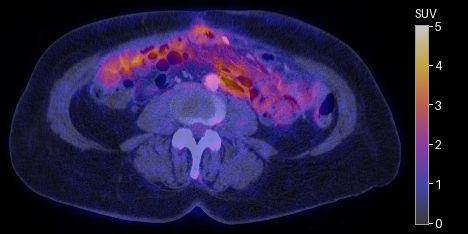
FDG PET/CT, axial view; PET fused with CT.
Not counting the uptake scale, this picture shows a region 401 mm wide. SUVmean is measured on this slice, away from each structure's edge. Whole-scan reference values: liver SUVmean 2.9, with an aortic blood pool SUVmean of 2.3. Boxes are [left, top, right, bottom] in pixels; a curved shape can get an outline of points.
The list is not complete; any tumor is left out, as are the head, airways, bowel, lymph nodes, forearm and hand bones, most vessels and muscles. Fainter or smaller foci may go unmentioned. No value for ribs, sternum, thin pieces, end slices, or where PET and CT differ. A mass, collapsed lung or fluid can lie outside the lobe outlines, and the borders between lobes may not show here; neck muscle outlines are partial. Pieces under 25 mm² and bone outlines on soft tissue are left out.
Abdominal level.
| Structure | Location | Uptake |
|---|---|---|
| aorta | [205, 74, 218, 87] | - |
| left deep back muscles | [202, 145, 258, 189] | SUVmean about 0.8 |
| right deep back muscles | [136, 143, 188, 186] | SUVmean about 0.7 |
| left psoas | [227, 97, 255, 133] | SUVmean about 1.0 |
| right psoas | [139, 94, 169, 130] | SUVmean about 0.8 |
| vertebrae (parts of two levels) | [199, 103, 224, 124] and [172, 130, 191, 146] and [205, 130, 220, 149] and outline 187,134 196,145 205,134 215,140 214,149 205,146 201,151 195,178 190,175 192,151 176,144 179,137 | SUVmean about 0.8 |